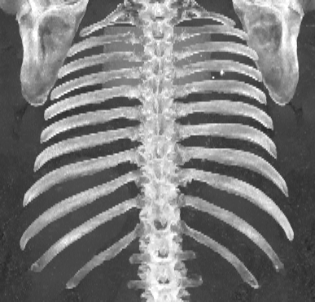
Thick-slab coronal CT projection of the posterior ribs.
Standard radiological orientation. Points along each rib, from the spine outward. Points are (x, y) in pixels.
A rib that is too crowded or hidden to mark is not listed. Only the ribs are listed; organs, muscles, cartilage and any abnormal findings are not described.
Right 1st rib: (127, 8)
Right 2nd rib: (128, 19) (87, 30)
Right 3rd rib: (129, 38) (108, 38) (88, 42)
Right 4th rib: (130, 56) (109, 57) (88, 61)
Right 5th rib: (129, 73) (107, 76) (86, 79)
Right 6th rib: (128, 91) (107, 93) (86, 98)
Right 7th rib: (128, 113) (107, 115) (86, 118)
Right 8th rib: (129, 133) (108, 135) (87, 141)
Right 9th rib: (129, 155) (109, 161) (88, 167)
Right 10th rib: (130, 177) (109, 187) (89, 196)
Right 11th rib: (130, 204) (110, 214) (89, 226)
Right 12th rib: (131, 236) (111, 252) (91, 265)
Left 1st rib: (185, 7)
Left 2nd rib: (186, 16) (228, 21)
Left 3rd rib: (187, 33) (208, 29) (229, 30)
Left 4th rib: (188, 52) (209, 47) (229, 47)
Left 5th rib: (187, 69) (208, 65) (229, 65)
Left 6th rib: (186, 89) (207, 85) (228, 85)
Left 7th rib: (186, 109) (207, 106) (228, 108)
Left 8th rib: (187, 131) (208, 129) (228, 129)
Left 9th rib: (188, 154) (208, 154) (229, 156)
Left 10th rib: (188, 175) (209, 178) (230, 185)
Left 11th rib: (189, 200) (210, 209) (231, 218)
Left 12th rib: (189, 231) (210, 243) (232, 259)